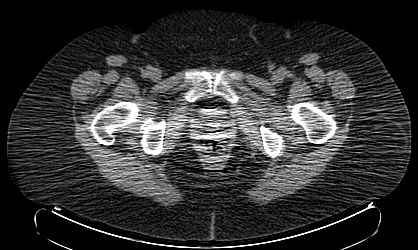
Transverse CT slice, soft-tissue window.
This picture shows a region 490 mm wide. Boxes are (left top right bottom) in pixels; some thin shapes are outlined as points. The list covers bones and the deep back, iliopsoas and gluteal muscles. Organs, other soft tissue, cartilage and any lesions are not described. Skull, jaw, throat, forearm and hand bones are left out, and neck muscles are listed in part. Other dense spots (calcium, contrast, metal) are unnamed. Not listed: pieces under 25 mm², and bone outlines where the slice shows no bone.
Pelvic level.
| Structure | Location |
|---|---|
| left ischium | (260 126 282 157) |
| left pubic bone | (213 71 237 103) |
| right ischium | (141 122 164 154) |
| right pubic bone | (185 71 211 101) |
| left femur | (291 103 335 143) |
| right femur | (90 101 138 144) |
| left gluteus maximus | (251 148 333 202) |
| right gluteus maximus | (85 142 178 203) |
| left iliopsoas | (291 81 311 99) |
| right iliopsoas | (114 77 136 96) |